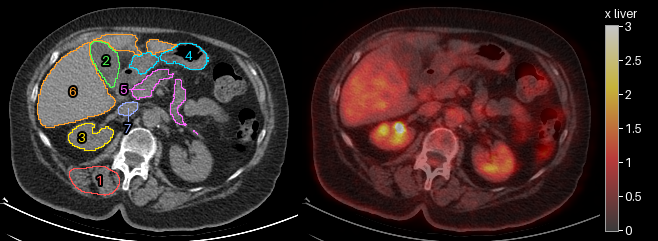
PET/CT with FDG, axial view; left: CT; right: fused PET/CT.
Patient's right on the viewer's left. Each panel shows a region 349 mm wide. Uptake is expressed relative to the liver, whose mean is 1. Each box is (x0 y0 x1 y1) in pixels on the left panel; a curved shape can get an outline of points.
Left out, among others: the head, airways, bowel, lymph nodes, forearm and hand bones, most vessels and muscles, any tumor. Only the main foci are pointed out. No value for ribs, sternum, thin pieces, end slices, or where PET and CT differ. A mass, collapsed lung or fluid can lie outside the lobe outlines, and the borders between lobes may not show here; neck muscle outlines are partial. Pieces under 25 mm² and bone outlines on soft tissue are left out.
Abdominal level.
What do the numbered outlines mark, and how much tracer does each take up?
1: right deep back muscles, mean uptake 0.4 times the liver's
2: gallbladder, mean uptake 0.5 times the liver's
3: right kidney, mean uptake 1.5 times the liver's
4: stomach, mean uptake 0.4 times the liver's
5: pancreas, mean uptake 0.6 times the liver's
6: liver, here 1.0 times the whole liver's mean
7: inferior vena cava, mean uptake 0.9 times the liver's
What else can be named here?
Left kidney: (169 141 212 182); mean uptake 1.2 times the liver's
Aorta: (142 110 160 127); mean uptake 0.9 times the liver's
Left deep back muscles: (132 177 181 209); mean uptake 0.3 times the liver's
Right psoas: (109 139 116 150)
Vertebrae (parts of two levels): (112 128 155 178) and outline 121,162 127,166 129,172 136,168 140,168 142,171 141,175 135,174 130,178 127,189 123,188 125,174 118,167
Right ribs: (50 53 56 63) and (32 85 36 99) and (40 132 49 146)
Left ribs: (258 130 265 142) and (229 169 242 179) and (191 186 201 191)
Increased uptake in or close to the right kidney lies at (78 126 84 134) and (92 122 102 140); brightest of these: peak above 3 times the liver's mean, the top of the scale.